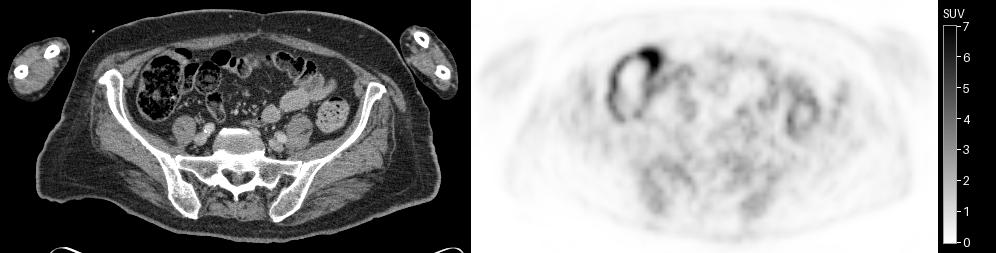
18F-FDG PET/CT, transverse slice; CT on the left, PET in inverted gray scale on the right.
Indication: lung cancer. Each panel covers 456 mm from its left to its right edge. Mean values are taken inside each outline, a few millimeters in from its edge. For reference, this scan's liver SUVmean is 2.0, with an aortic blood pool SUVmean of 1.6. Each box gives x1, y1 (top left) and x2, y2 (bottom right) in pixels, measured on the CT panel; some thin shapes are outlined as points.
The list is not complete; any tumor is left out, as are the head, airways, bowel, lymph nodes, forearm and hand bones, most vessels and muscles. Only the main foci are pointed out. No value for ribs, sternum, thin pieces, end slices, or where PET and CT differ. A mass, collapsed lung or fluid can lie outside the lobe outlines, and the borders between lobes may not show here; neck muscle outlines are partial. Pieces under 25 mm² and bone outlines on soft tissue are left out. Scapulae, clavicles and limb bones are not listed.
The slice passes through the pelvis.
Anatomy and uptake:
- Left iliac artery: x1=277 y1=132 x2=285 y2=141
- Right iliac artery: x1=203 y1=122 x2=214 y2=132
- Left iliac vein: x1=269 y1=139 x2=283 y2=152
- Right iliac vein: x1=194 y1=132 x2=208 y2=145
- Left paraspinal muscles: x1=240 y1=193 x2=265 y2=220; mean SUV 0.6
- Right paraspinal muscles: x1=203 y1=190 x2=230 y2=215; mean SUV 0.7
- Left gluteus maximus: x1=303 y1=179 x2=368 y2=218; mean SUV 0.4
- Right gluteus maximus: x1=120 y1=169 x2=166 y2=208; mean SUV 0.2
- Left gluteus medius: outline 381,106 388,110 388,132 387,148 379,163 346,175 320,191 311,192 318,173 332,159 353,149 369,134 375,112; mean SUV 0.7
- Right gluteus medius: outline 101,110 108,113 116,125 159,164 165,178 163,185 131,161 100,148 95,137 95,119; mean SUV 0.8
- Left iliopsoas muscle: outline 358,109 359,121 354,131 330,151 306,158 286,143 286,127 295,116 310,121 307,146 311,147 344,132; mean SUV 1.1
- Right iliopsoas muscle: x1=135 y1=116 x2=196 y2=152; mean SUV 1.0
- Left pelvic bone: outline 371,81 382,84 385,91 371,104 362,131 350,145 314,173 299,208 274,222 269,210 281,192 294,183 304,162 330,155 351,137 360,121; mean SUV 1.8
- Right pelvic bone: outline 111,69 119,70 123,78 122,106 128,121 155,149 173,156 180,178 193,187 200,202 196,218 175,208 169,198 160,161 115,117 109,105 107,86 100,81 101,76; mean SUV 1.8
- Sacrum: x1=175 y1=149 x2=300 y2=200; mean SUV 1.9
There is increased uptake outside the named organs at x1=141 y1=74 x2=145 y2=92 (SUV up to 5.2 here). Uptake is also increased at x1=167 y1=48 x2=191 y2=78 (peak above the display maximum of SUV 7).